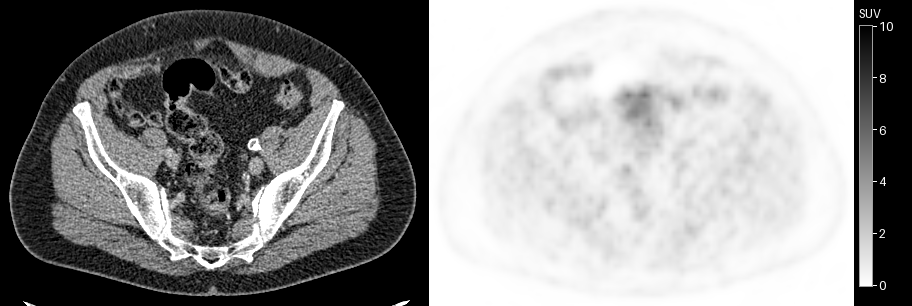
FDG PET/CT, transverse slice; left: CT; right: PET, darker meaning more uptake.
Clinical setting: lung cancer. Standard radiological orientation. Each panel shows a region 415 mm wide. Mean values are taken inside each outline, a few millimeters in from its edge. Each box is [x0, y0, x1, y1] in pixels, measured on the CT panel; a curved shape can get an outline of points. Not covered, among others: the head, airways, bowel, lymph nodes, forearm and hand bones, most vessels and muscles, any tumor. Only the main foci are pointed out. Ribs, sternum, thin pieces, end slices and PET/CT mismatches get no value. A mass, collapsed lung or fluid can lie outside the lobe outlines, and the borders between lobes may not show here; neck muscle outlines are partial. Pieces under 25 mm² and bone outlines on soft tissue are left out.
Pelvis.
Outlined structures:
Left iliac artery: [248, 138, 259, 149]
Right iliac artery: [164, 147, 173, 155]
Left iliac vein: [249, 156, 263, 174]
Right iliac vein: [166, 153, 179, 168]
Left gluteus maximus: outline 361,209 368,210 368,223 356,234 298,254 274,268 257,268 255,263 261,253 297,230; mean SUV 0.7
Right gluteus maximus: outline 57,204 104,226 156,244 165,253 167,269 149,268 69,237 57,228 52,217 52,209; mean SUV 0.5
Left gluteus medius: [297, 124, 373, 220]; mean SUV 0.9
Right gluteus medius: [52, 129, 130, 220]; mean SUV 0.8
Left gluteus minimus: outline 340,115 348,116 354,124 344,158 327,180 309,188 331,155 335,122; mean SUV 1.1
Right gluteus minimus: outline 74,119 79,122 86,149 114,188 109,188 84,166 74,146 71,125; mean SUV 1.0
Left iliopsoas muscle: [261, 104, 330, 171]; mean SUV 0.9
Right iliopsoas muscle: [95, 116, 165, 174]; mean SUV 0.8
Left iliac bone: outline 335,99 344,106 334,122 327,161 274,234 264,240 258,215 264,190 272,179 293,169 308,155 318,132 328,120; mean SUV 1.3
Right iliac bone: outline 80,102 88,102 94,128 108,155 124,169 150,179 156,186 163,216 163,226 156,237 141,226 117,184 101,171 89,152 83,124 74,112 74,107; mean SUV 1.3
Sacrum: outline 255,224 262,236 262,246 251,253 250,262 242,257 232,257 220,266 206,268 191,255 195,252 194,246 228,247 226,251 230,254 237,246 235,244 252,234 and outline 161,192 165,193 167,199 171,235 182,241 182,248 189,253 187,257 172,260 171,252 161,246 158,240 168,223 and [254, 202, 256, 212]; mean SUV 1.0
There is increased uptake at [200, 91, 220, 116] and [196, 93, 203, 98] (brightest of these: SUV up to 5.5 here).